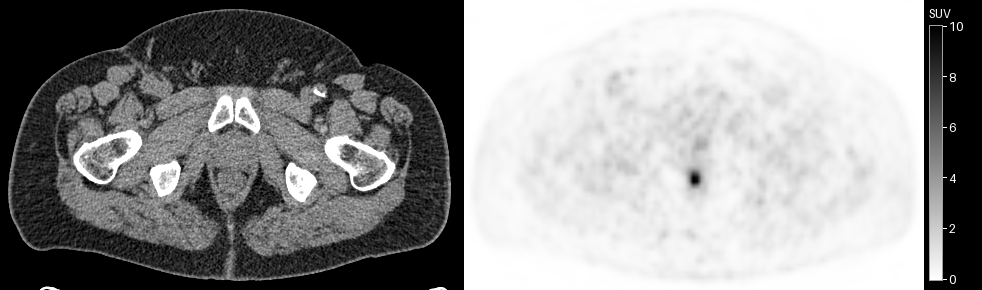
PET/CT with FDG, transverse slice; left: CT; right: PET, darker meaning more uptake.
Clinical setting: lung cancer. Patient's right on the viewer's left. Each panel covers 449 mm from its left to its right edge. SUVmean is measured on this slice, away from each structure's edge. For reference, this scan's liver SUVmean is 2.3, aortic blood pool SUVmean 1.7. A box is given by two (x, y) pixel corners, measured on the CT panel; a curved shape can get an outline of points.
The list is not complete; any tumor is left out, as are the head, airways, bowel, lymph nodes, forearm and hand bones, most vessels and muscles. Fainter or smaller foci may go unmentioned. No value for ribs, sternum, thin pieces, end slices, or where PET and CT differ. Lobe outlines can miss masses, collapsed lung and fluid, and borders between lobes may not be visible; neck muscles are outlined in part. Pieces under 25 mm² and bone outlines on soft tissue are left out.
The slice passes through the pelvis.
The left femoral artery is at (314, 85)-(326, 95). Right femoral artery at (145, 79)-(156, 90). The left femoral vein is at (301, 88)-(312, 101). The right femoral vein is at (159, 83)-(170, 95). The left gluteus maximus is at (247, 185)-(400, 253), SUVmean about 0.8. Right gluteus maximus, (64, 180)-(212, 249), SUVmean about 0.7. Left iliopsoas, (328, 100)-(360, 133), SUVmean about 1.0. Right iliopsoas, (113, 94)-(141, 122), SUVmean about 0.9. Left ischium (285, 162)-(315, 201): SUVmean about 1.1. The left pubic bone is at (236, 96)-(260, 133), SUVmean about 1.4. The right ischium is at (150, 160)-(180, 196), SUVmean about 1.2. The right pubic body is at (208, 94)-(232, 132), SUVmean about 1.8. Left femur (325, 136)-(394, 190): SUVmean about 0.8. Right femur, (74, 130)-(141, 183), SUVmean about 0.9.
There is also increased uptake at (225, 169)-(237, 187) (peak over SUV 10, where the scale ends), outside the named organs.